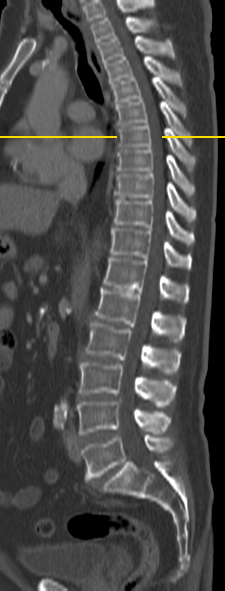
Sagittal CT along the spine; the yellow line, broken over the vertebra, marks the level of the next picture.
The slice is at T7.
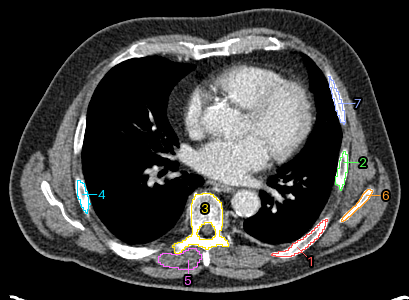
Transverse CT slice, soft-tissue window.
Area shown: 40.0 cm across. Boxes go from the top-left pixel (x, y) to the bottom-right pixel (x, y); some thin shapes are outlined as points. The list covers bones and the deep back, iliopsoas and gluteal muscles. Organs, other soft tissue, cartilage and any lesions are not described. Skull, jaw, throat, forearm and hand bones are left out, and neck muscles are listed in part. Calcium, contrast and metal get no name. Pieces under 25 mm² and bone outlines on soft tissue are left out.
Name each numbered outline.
1: left rib 7
2: left rib 6
3: T7
4: right rib 6
5: right paraspinal muscles
6: left scapula
7: left rib 5
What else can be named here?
Part of T6: (203, 253) to (208, 264)
Right rib 4: (111, 46) to (139, 65)
Right rib 5: (74, 119) to (85, 153)
Right rib 7: (112, 243) to (154, 258)
Sternum: (193, 41) to (229, 58)
Right scapula: outline (43, 182) (48, 184) (53, 197) (62, 205) (65, 214) (71, 220) (78, 222) (81, 228) (68, 221) (60, 208) (48, 201) (41, 187)
Left paraspinal muscles: (212, 250) to (259, 270)